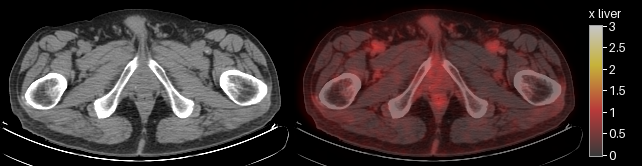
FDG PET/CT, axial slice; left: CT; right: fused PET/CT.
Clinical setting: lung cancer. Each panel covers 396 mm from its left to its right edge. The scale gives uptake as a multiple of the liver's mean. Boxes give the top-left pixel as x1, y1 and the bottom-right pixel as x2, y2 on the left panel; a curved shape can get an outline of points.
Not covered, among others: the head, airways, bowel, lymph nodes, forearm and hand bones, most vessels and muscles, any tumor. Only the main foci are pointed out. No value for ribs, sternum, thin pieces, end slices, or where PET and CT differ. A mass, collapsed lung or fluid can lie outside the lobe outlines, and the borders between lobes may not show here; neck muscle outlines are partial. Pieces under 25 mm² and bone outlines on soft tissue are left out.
The slice passes through the pelvis.
Left gluteus maximus, x1=158 y1=110 x2=259 y2=142, mean uptake 0.3 times the liver's. Right gluteus maximus, x1=35 y1=110 x2=130 y2=142, mean uptake 0.3 times the liver's. Left iliopsoas, x1=214 y1=51 x2=230 y2=69, mean uptake 0.2 times the liver's. Right iliopsoas x1=52 y1=51 x2=71 y2=72: mean uptake 0.3 times the liver's. Left ischium and pubic bone, outline 149,59 161,67 173,88 193,103 189,115 182,118 175,114 170,98 147,64, mean uptake 0.3 times the liver's. Right inferior pubic (ischiopubic) ramus and ischium outline 134,58 137,60 137,66 123,85 114,110 106,117 99,117 94,102 115,86 125,67: mean uptake 0.3 times the liver's. The left femur is at x1=220 y1=69 x2=266 y2=105, mean uptake 0.2 times the liver's. Right femur x1=24 y1=73 x2=66 y2=109: mean uptake 0.3 times the liver's.